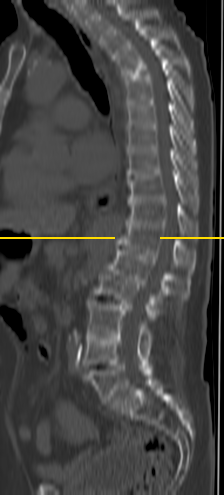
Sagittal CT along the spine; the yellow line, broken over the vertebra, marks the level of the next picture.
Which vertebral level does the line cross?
The slice is at T12.
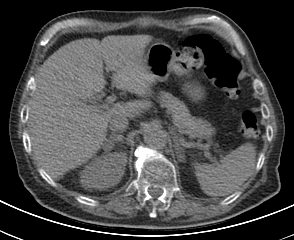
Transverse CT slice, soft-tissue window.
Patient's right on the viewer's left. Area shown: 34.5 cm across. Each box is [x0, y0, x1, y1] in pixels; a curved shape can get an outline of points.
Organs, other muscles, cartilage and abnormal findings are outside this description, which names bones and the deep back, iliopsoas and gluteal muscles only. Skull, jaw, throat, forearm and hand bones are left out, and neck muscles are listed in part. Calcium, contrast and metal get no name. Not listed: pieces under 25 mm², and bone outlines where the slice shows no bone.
Anatomy:
Part of T11: [150, 211, 155, 216]
T12 vertebra: [136, 147, 176, 208]
Left 7th rib: [255, 83, 262, 91]
Left 8th rib: [262, 105, 268, 117]
Left 9th rib: [267, 126, 271, 140]
Left 10th rib: [257, 155, 264, 168]
Left 11th rib: [223, 193, 239, 203]
Right 7th rib: [27, 78, 33, 92]
Right 8th rib: [21, 106, 27, 121]
Right 9th rib: [23, 133, 29, 151]
Right 10th rib: [40, 171, 54, 185]
Right 11th rib: [77, 196, 94, 204]
Left deep back muscles: [161, 202, 210, 218]
Right deep back muscles: [104, 198, 146, 213]